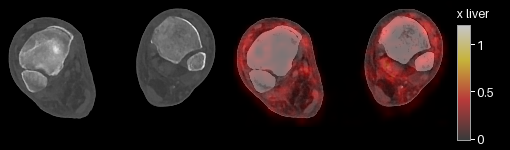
PET/CT with FDG, axial slice (bone window); left: CT; right: fused PET/CT.
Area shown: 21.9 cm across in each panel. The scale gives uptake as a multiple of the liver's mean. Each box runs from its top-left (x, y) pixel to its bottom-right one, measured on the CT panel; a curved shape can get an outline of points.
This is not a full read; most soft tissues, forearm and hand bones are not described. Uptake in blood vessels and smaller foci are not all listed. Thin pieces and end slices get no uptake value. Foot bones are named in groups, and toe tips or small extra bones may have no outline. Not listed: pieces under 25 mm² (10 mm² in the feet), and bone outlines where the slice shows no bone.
Lower legs.
On this slice:
Left fibula: (188, 50) to (205, 69); mean uptake 0.3 times the liver's
Right fibula: (20, 69) to (47, 92); mean uptake 0.1 times the liver's
Left tibia: (151, 16) to (202, 63); mean uptake 0.1 times the liver's
Right tibia: (19, 26) to (71, 77); mean uptake 0.1 times the liver's